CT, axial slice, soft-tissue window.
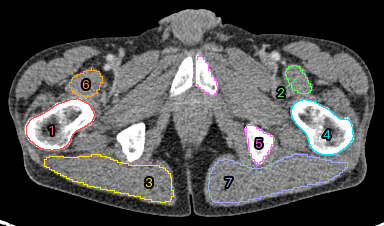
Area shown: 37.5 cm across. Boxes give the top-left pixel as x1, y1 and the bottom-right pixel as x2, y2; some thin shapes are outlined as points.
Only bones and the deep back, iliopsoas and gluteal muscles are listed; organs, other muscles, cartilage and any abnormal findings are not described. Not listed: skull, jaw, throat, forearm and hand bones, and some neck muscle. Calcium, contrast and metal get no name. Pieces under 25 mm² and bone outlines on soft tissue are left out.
The slice passes through the pelvis.
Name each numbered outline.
1: right femur
2: left iliopsoas
3: right gluteus maximus
4: left femur
5: left hip bone
6: right iliopsoas
7: left gluteus maximus
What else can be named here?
Right ischium: x1=117 y1=123 x2=143 y2=161
Right pubic body: x1=171 y1=57 x2=191 y2=95